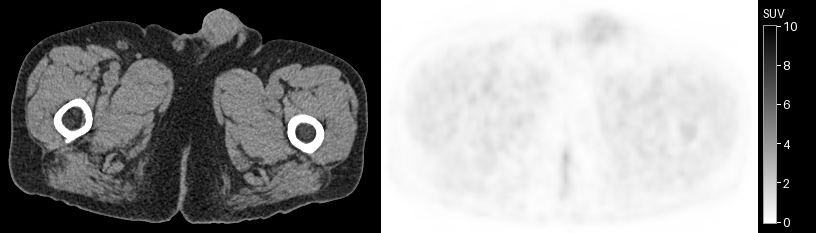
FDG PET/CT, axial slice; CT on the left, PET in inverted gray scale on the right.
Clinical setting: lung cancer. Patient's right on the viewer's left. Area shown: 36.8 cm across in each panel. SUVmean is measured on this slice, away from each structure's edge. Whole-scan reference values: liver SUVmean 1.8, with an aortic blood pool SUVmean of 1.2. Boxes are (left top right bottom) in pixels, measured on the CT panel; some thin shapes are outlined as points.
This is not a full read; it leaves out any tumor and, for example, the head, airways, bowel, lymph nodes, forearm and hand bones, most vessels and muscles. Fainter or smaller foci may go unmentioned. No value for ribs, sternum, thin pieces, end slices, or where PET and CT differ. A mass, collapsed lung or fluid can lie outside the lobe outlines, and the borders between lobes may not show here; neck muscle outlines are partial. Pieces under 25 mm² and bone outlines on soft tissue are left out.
Level of the upper thighs, below the pelvic bones.
| Structure | Location | Uptake |
|---|---|---|
| left gluteus maximus | (240 163 319 202) | mean SUV 0.7 |
| right gluteus maximus | (51 154 128 201) | mean SUV 0.7 |
| left femur | (288 114 324 153) | mean SUV 1.0 |
| right femur | (54 98 92 141) | mean SUV 0.9 |